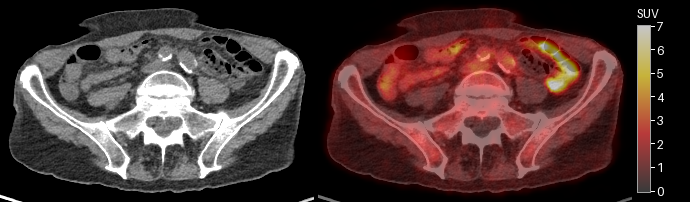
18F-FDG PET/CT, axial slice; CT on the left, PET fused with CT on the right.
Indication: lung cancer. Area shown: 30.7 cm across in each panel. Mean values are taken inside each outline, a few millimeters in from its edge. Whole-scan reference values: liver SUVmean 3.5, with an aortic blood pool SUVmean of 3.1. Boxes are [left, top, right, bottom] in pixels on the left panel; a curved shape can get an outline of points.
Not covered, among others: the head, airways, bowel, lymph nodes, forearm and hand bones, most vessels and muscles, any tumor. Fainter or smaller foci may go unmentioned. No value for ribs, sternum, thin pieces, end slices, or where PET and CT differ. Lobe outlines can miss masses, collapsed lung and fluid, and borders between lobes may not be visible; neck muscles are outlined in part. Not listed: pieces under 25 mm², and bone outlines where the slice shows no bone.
Pelvic level.
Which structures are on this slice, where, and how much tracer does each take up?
Left common iliac artery [177, 51, 196, 72]: SUVmean about 2.9, below the liver. The right common iliac artery is at [159, 47, 172, 61]. The left iliac vein is at [160, 64, 173, 69]. The left deep back muscles are at [168, 150, 195, 178], SUVmean about 1.1. Right deep back muscles [130, 147, 157, 179]: SUVmean about 1.0. The right gluteus maximus is at [93, 160, 102, 167]. The left gluteus medius is at outline 293,81 296,85 294,96 282,114 252,142 225,156 223,153 229,143, SUVmean about 1.2. The right gluteus medius is at outline 27,97 90,139 102,155 97,156 83,145 48,130 31,110, SUVmean about 1.3. Left psoas, [198, 78, 227, 101], SUVmean about 1.0. Left iliacus at outline 266,85 267,88 262,98 249,110 239,115 231,115 228,112 231,108 254,98. The right psoas is at [89, 85, 126, 105], SUVmean about 1.1. Right iliacus at [64, 108, 93, 120]. Left ilium outline 282,51 290,53 298,62 290,80 263,110 225,143 216,157 218,167 202,177 199,156 220,127 223,117 240,117 262,100 272,82 276,56: SUVmean about 1.6. Right ilium, outline 30,66 38,69 45,91 61,110 81,122 102,122 105,125 128,158 124,177 107,168 108,158 89,136 40,103 23,86 20,77, SUVmean about 1.8. Sacrum, [107, 97, 223, 155], SUVmean about 1.7. Vertebra [139, 71, 190, 96]: SUVmean about 2.2.
There is increased uptake outside the named organs at [221, 42, 258, 90] (peak over SUV 7, where the scale ends).